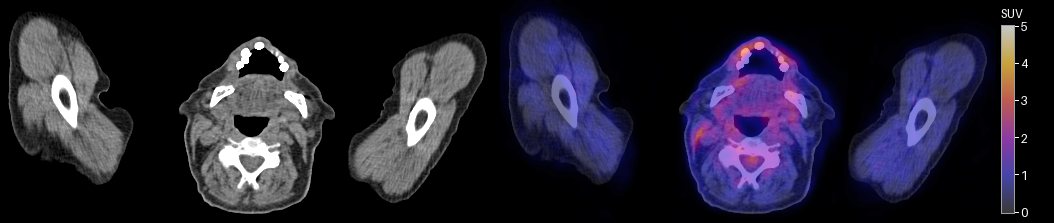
FDG PET/CT, transverse slice; left: CT; right: fused PET/CT.
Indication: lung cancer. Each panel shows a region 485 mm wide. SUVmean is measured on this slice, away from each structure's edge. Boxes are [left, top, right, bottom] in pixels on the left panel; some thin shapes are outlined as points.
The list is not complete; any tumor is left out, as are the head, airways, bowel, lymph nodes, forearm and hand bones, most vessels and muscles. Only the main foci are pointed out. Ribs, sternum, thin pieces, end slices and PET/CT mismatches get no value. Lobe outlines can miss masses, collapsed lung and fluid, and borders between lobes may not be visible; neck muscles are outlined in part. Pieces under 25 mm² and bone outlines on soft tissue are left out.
Level of the middle cervical spine.
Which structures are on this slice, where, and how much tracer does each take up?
[{"structure": "left humerus", "location": "[406, 97, 435, 146]", "uptake": "SUVmean 0.8"}, {"structure": "right humerus", "location": "[52, 74, 77, 128]", "uptake": "SUVmean 0.6"}, {"structure": "cervical vertebrae (parts of two levels)", "location": "[247, 137, 258, 140] and [219, 138, 278, 188]"}]